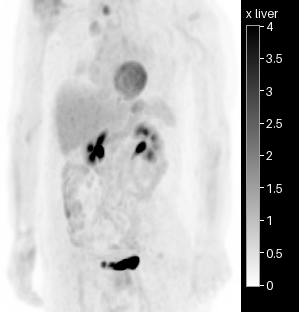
FDG PET of the trunk, maximum intensity projection, left anterior oblique view, rotated 35°, from the shoulders to the upper thighs; darker means more uptake.
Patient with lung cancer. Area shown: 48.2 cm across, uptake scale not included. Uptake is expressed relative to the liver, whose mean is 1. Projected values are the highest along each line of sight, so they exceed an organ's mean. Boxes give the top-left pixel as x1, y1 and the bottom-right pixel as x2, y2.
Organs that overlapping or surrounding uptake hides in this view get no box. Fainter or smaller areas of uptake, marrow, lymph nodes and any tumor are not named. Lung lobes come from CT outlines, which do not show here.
From top to bottom:
Heart: x1=83 y1=56 x2=147 y2=102; peak uptake 2.6 times the liver's mean
Liver: x1=53 y1=85 x2=138 y2=160; projected value about 1.1 x the liver's mean
Spleen: x1=135 y1=96 x2=175 y2=132; projected value about 0.7 x the liver's mean
Left kidney: x1=128 y1=119 x2=164 y2=165; peak over 4 x liver, where the scale ends
Right kidney: x1=79 y1=126 x2=110 y2=170; peak over 4 x liver, where the scale ends
Urinary bladder: x1=99 y1=254 x2=140 y2=272; peak over 4 x liver, where the scale ends
Focal uptake in the lower neck or upper chest, near the midline, at x1=101 y1=4 x2=110 y2=15: peak uptake 2.3 times the liver's mean. There is a focus of increased uptake at the level of the lower neck, 12 cm right of the midline (peak uptake 1.6 times the liver's mean), at x1=52 y1=0 x2=60 y2=5.